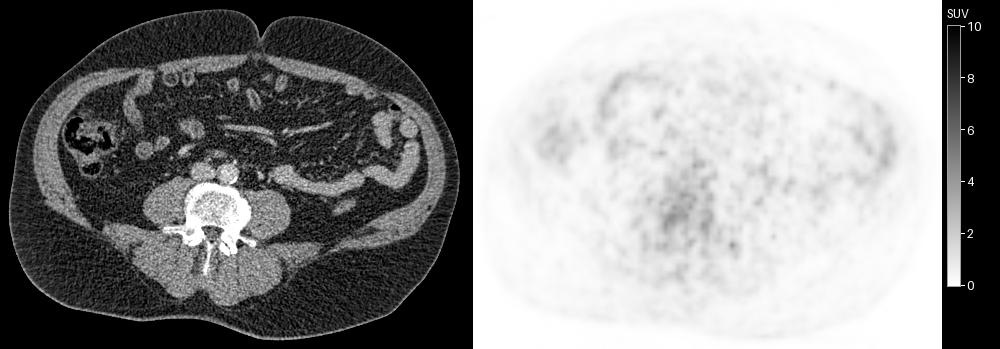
PET/CT with FDG, transverse slice; left: CT; right: PET, darker meaning more uptake.
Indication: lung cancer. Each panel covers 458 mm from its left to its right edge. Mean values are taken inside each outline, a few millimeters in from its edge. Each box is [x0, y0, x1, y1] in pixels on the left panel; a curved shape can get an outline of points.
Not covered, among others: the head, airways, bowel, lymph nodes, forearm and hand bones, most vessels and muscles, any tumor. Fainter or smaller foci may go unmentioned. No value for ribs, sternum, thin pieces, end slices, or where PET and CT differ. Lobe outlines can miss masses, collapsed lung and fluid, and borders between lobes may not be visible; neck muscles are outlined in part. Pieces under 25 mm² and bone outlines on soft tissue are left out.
Abdomen.
[{"structure": "aorta", "location": "[219, 164, 238, 183]", "uptake": "SUVmean about 1.6"}, {"structure": "inferior vena cava", "location": "[191, 162, 215, 180]", "uptake": "SUVmean about 1.5"}, {"structure": "left deep back muscles", "location": "[214, 248, 281, 303]", "uptake": "SUVmean about 0.9"}, {"structure": "right deep back muscles", "location": "[136, 238, 201, 294]", "uptake": "SUVmean about 1.0"}, {"structure": "left psoas", "location": "[248, 191, 287, 237]", "uptake": "SUVmean about 1.0"}, {"structure": "right psoas", "location": "[146, 178, 187, 223]", "uptake": "SUVmean about 1.2"}, {"structure": "vertebrae (parts of two levels)", "location": "[163, 184, 255, 252] and [190, 239, 199, 244] and [220, 244, 229, 254] and [203, 262, 207, 271]", "uptake": "SUVmean about 2.8"}]